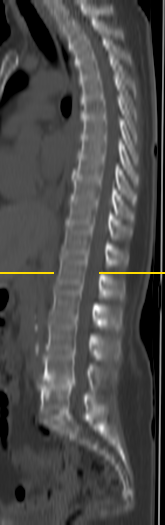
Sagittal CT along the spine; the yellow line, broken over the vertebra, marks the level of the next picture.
The slice is at L1.
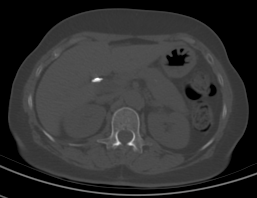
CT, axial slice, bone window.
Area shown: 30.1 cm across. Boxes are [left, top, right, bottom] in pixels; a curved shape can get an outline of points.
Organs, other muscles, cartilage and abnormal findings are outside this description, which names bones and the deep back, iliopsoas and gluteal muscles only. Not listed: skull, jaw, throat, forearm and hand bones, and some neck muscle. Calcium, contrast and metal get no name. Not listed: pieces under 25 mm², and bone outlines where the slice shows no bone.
The L1 vertebra is at [98, 107, 144, 152]. Left 8th rib at [206, 54, 213, 63]. Left 9th rib at [218, 75, 222, 84]. Left 10th rib at [222, 105, 226, 116]. The left 11th rib is at [202, 139, 212, 149]. The right 9th rib is at [36, 66, 41, 75]. Right 10th rib at [28, 95, 31, 107]. Right 11th rib at [42, 129, 53, 140]. Left deep back muscles at [128, 148, 177, 172]. The right deep back muscles are at [65, 147, 119, 168].